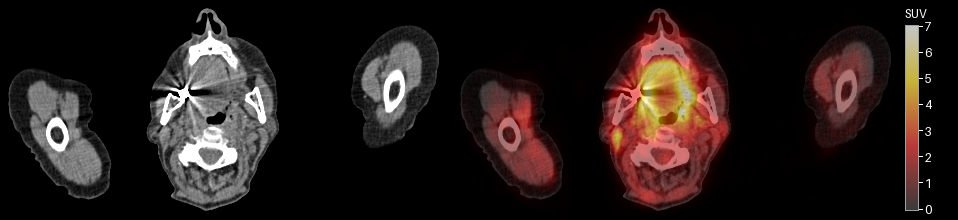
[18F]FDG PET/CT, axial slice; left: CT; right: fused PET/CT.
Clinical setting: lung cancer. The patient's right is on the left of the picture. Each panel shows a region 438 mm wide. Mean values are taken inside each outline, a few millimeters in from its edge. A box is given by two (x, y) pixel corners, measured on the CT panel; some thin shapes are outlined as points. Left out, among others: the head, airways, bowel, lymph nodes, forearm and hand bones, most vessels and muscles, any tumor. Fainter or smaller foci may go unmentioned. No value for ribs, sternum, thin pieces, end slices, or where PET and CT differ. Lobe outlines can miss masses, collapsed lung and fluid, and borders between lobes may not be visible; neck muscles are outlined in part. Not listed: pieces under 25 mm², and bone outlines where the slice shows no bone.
Level of the upper cervical spine.
Anatomy and uptake:
Left humerus: (383, 69)-(404, 112); SUVmean 1.0
Right humerus: (46, 117)-(68, 151); SUVmean 1.2
Cervical vertebrae (parts of two levels): (204, 127)-(221, 138) and (179, 136)-(236, 170); SUVmean 1.8
Increased uptake at the level of the upper neck, near the midline, in front of the spine covers (181, 59)-(250, 138) (peak above SUV 7, the top of the scale). There is a focus of increased uptake at the level of the upper neck, far right of the midline (peak SUV 5.4 in this picture), at (161, 129)-(170, 149).